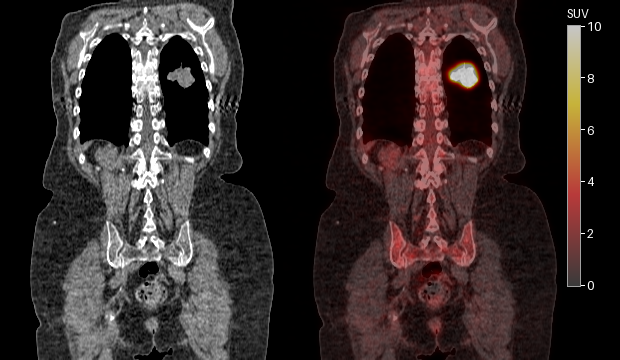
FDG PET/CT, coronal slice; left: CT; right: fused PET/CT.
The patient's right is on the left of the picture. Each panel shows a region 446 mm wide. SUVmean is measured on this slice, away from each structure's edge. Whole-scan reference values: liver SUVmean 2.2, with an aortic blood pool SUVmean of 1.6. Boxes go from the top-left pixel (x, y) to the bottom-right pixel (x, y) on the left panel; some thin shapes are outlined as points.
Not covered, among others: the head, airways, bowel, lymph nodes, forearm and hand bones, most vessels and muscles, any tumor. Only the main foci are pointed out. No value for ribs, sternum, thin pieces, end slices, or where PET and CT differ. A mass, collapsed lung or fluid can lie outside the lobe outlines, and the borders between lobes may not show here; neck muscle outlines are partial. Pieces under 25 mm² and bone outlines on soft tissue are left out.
The plane lies in the back part of the trunk.
Right kidney: (94, 146) to (117, 166). The liver is at (83, 142) to (89, 149). Lower lobe of the left lung, (159, 37) to (207, 143), mean SUV 0.4, well below the liver. The lower lobe of the right lung is at (79, 34) to (131, 143), mean SUV 0.3, well below the liver. The left paraspinal muscles are at (154, 163) to (190, 237) and (148, 11) to (166, 33), mean SUV 0.8. The right paraspinal muscles are at (104, 174) to (141, 237) and (126, 13) to (142, 31), mean SUV 0.7. Left gluteus maximus, (183, 234) to (230, 359), mean SUV 0.7. Right gluteus maximus (63, 240) to (117, 359): mean SUV 0.7. The right gluteus medius is at (99, 227) to (106, 248). The left iliac bone is at (176, 219) to (191, 265), mean SUV 2.2. Right iliac bone (106, 221) to (121, 267): mean SUV 2.6. Right ischium at (110, 315) to (113, 320). The sacrum is at (120, 234) to (180, 265), mean SUV 2.1. Left scapula outline (211, 17) (213, 23) (204, 34) (204, 42) (211, 54) (213, 72) (209, 70) (210, 58) (203, 44) (201, 34) (198, 31) (194, 31) (188, 21) (197, 26) (203, 26): mean SUV 1.2. The right scapula is at outline (95, 24) (95, 29) (84, 49) (80, 65) (78, 65) (79, 54) (84, 44) (81, 32) (89, 32) (93, 29). The vertebrae (parts of 16 levels) are at (143, 7) to (146, 14) and (143, 19) to (146, 27) and (125, 24) to (128, 29) and (136, 28) to (152, 40) and (131, 37) to (141, 44) and (147, 37) to (157, 44) and (134, 51) to (141, 65) and (146, 51) to (152, 65) and (134, 66) to (154, 78) and (134, 79) to (155, 91) and (137, 92) to (143, 102) and (148, 92) to (154, 102) and (137, 105) to (142, 117) and (151, 105) to (156, 115) and (136, 120) to (141, 130) and (151, 120) to (158, 128) and (134, 133) to (139, 143) and (153, 133) to (159, 141) and outline (154, 146) (157, 146) (161, 152) (169, 154) (169, 156) (166, 158) (155, 159) (153, 163) (153, 173) (151, 171) (151, 154) (153, 153) and (131, 148) to (144, 173) and (132, 161) to (162, 188) and (131, 180) to (136, 186) and (161, 180) to (163, 183) and (143, 189) to (152, 205) and (144, 206) to (152, 220) and (142, 221) to (155, 230), mean SUV 2.2. The right ribs are at (104, 26) to (110, 29) and (123, 34) to (128, 38) and (90, 39) to (99, 48) and (131, 47) to (135, 57) and (84, 54) to (89, 61) and (132, 60) to (134, 70) and (78, 69) to (84, 80) and (132, 73) to (135, 83) and (132, 86) to (136, 95) and (75, 88) to (80, 96) and (73, 107) to (78, 115) and (131, 120) to (135, 130) and (73, 127) to (78, 138) and (129, 139) to (133, 145) and (79, 154) to (83, 162). Left ribs: (159, 34) to (167, 40) and (179, 34) to (195, 40) and (152, 45) to (157, 57) and (195, 47) to (201, 55) and (153, 58) to (156, 68) and (201, 62) to (206, 70) and (154, 75) to (156, 80) and (206, 81) to (211, 91) and (155, 86) to (158, 96) and (208, 101) to (213, 110) and (156, 103) to (160, 110) and (159, 120) to (163, 128) and (209, 124) to (213, 132) and (161, 137) to (166, 143) and (204, 148) to (209, 156) and (186, 157) to (193, 162).
A focus of increased uptake lies in the left lung field, in or next to the lower lobe of the left lung, at (163, 62) to (196, 89); peak above the display maximum of SUV 10.